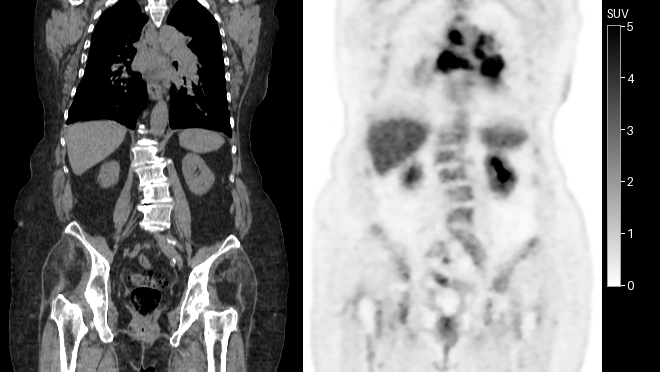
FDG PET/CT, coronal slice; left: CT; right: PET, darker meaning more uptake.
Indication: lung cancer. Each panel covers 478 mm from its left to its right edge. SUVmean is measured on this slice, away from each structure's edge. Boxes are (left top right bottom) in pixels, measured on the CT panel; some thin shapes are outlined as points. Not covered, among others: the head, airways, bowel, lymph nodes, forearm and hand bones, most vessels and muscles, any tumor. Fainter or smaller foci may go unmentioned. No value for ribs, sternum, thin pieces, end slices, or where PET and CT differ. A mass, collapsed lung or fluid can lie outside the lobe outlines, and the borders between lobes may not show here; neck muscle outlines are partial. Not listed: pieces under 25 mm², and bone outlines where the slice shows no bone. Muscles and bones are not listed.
The plane lies in the back part of the trunk.
On this slice:
Left kidney: (182 153 214 194); SUVmean about 4.3
Right kidney: (97 160 119 187); SUVmean about 3.1
Liver: (65 121 125 174); SUVmean about 3.2
Left lower lobe: (170 65 230 136); SUVmean about 0.7
Right lower lobe: (67 47 146 129); SUVmean about 0.8
Left upper lobe: (167 0 223 74); SUVmean about 0.6
Right upper lobe: (88 0 146 52); SUVmean about 0.5
Spleen: (179 128 224 152); SUVmean about 2.7
Aorta: (150 98 167 134) and (159 26 181 53); SUVmean about 2.0
Left iliac artery: (166 233 180 248)
Left iliac vein: outline 156,233 164,235 167,243 180,254 180,267 177,266 170,255 161,250 157,240 154,238; SUVmean about 2.1
Pulmonary artery: (175 51 188 60)
Increased uptake in or close to the left kidney lies at (188 158 206 183); peak over SUV 5, where the scale ends.
A focus of increased uptake lies in the chest, near the midline, next to the aorta, at (145 30 158 45); peak over SUV 5, where the scale ends. Increased uptake in the chest, near the midline, next to the right lower lobe covers (134 51 169 71) (peak over SUV 5, where the scale ends). Increased uptake in the chest, left of the midline, next to the aorta and the left upper lobe covers (171 37 199 78) (peak over SUV 5, where the scale ends).